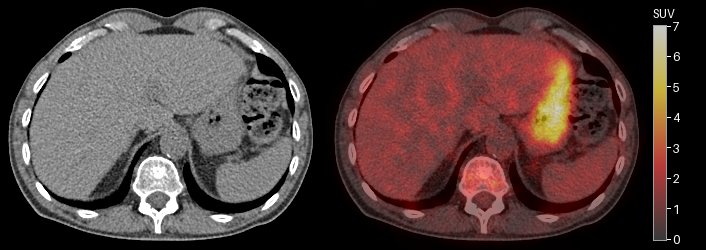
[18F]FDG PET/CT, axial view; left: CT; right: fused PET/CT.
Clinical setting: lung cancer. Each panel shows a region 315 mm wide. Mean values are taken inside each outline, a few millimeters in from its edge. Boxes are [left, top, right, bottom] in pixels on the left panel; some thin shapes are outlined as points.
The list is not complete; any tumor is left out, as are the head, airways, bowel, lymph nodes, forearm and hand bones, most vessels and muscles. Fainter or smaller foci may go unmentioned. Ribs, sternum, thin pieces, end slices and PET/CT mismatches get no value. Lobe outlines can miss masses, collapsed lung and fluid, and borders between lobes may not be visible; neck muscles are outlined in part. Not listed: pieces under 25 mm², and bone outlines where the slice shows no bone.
Lower chest and upper abdomen.
| Structure | Location | Uptake |
|---|---|---|
| right adrenal gland | [124, 133, 134, 152] | - |
| liver | [30, 34, 243, 198] | SUVmean 1.5 |
| left lower lobe | outline 186,165 196,187 213,201 230,205 262,199 285,177 276,192 263,203 246,210 220,212 203,206 192,197 184,178 and [275, 73, 292, 109] | - |
| right lower lobe | outline 133,162 128,189 122,200 117,203 102,207 84,207 56,198 70,202 94,202 109,198 123,186 and [61, 53, 68, 60] | - |
| left upper lobe | [257, 54, 280, 73] | - |
| spleen | [216, 141, 289, 201] | SUVmean 1.4 |
| stomach | [193, 78, 242, 153] | SUVmean 4.5 |
| aorta | [160, 130, 186, 157] | SUVmean 1.0 |
| inferior vena cava | [135, 121, 145, 129] | - |
| left deep back muscles | [164, 210, 215, 232] | SUVmean 0.6 |
| right deep back muscles | [101, 208, 152, 230] | SUVmean 0.7 |
| vertebrae (parts of two levels) | [133, 156, 182, 209] and [141, 208, 175, 232] | SUVmean 2.4 |
| right ribs | [67, 42, 78, 50] and [33, 73, 48, 90] and [23, 108, 31, 124] and [23, 144, 29, 163] and [36, 182, 49, 198] and [76, 210, 95, 217] | - |
| left ribs | [253, 41, 263, 50] and [289, 79, 299, 100] and [293, 122, 299, 138] and [290, 156, 297, 173] and [263, 193, 277, 209] and [212, 215, 231, 221] | - |